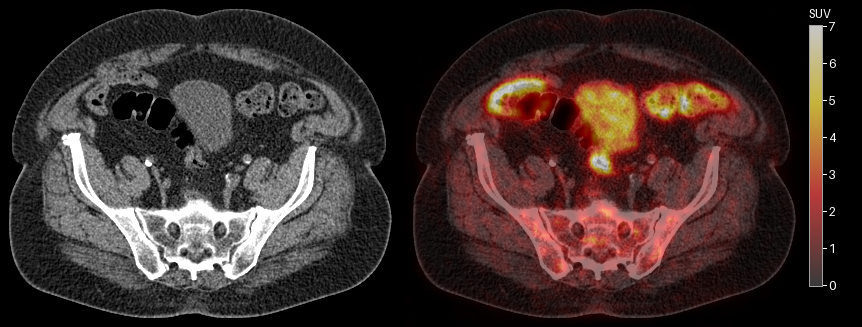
18F-FDG PET/CT, axial view; CT on the left, PET fused with CT on the right.
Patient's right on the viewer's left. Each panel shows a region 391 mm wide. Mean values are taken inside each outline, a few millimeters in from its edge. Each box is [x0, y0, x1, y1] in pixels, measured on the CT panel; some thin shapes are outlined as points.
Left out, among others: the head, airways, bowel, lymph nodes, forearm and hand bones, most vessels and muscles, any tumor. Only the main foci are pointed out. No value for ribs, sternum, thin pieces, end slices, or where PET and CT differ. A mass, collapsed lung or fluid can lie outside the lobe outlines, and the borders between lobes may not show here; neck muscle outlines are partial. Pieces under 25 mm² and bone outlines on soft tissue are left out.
The slice passes through the pelvis.
Bladder, [175, 90, 235, 154], SUV up to 6.8 here. The left iliac artery is at [243, 154, 251, 163]. Right iliac artery: [145, 156, 153, 164]. Left iliac vein: [228, 174, 241, 189]. Right iliac vein: [151, 167, 159, 178]. Left paraspinal muscles [202, 271, 225, 287]: mean SUV 0.6. The right paraspinal muscles are at [165, 268, 188, 287], mean SUV 1.0. Left gluteus maximus, [251, 247, 324, 284], mean SUV 0.7. Right gluteus maximus, [58, 244, 137, 287], mean SUV 0.6. Left gluteus medius, outline 334,164 344,165 351,184 342,229 324,237 299,241 278,252 268,252 266,242 272,234 307,213 323,197, mean SUV 0.7. Right gluteus medius outline 51,161 59,165 71,198 122,234 127,242 124,250 117,252 71,237 46,221 41,173: mean SUV 0.9. The left gluteus minimus is at outline 320,153 331,159 331,169 321,193 307,209 292,213 311,192 314,159, mean SUV 0.8. Right gluteus minimus at outline 65,150 70,154 74,180 93,207 81,203 66,184 61,160 61,153. Left iliopsoas muscle [245, 142, 308, 207]: mean SUV 0.8. The right iliopsoas muscle is at [85, 147, 147, 206], mean SUV 1.0. The left iliac bone is at outline 309,147 316,149 313,181 307,197 274,225 253,266 239,277 228,277 226,271 232,263 232,256 251,233 252,222 257,217 255,210 258,207 276,208 294,192 308,161, mean SUV 1.8. The right iliac bone is at outline 71,133 79,134 85,169 94,190 117,208 136,210 134,217 139,227 164,264 164,272 159,277 149,278 137,266 125,234 78,186 71,147 63,143 63,136, mean SUV 1.8. The sacrum is at [137, 199, 254, 280], mean SUV 2.0.
On PET there is increased uptake at [173, 87, 230, 173], in or next to the bladder (peak above the display maximum of SUV 7).
There is increased uptake outside the named organs at [83, 78, 140, 113] and [285, 84, 319, 103] (brightest of these: peak above the display maximum of SUV 7). Uptake is also increased at [243, 88, 288, 118] (peak above the display maximum of SUV 7).